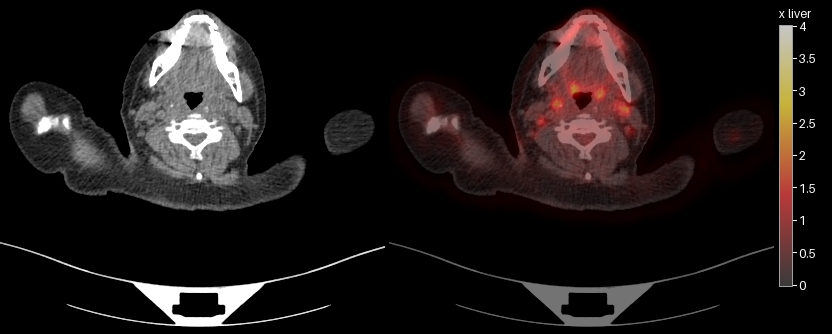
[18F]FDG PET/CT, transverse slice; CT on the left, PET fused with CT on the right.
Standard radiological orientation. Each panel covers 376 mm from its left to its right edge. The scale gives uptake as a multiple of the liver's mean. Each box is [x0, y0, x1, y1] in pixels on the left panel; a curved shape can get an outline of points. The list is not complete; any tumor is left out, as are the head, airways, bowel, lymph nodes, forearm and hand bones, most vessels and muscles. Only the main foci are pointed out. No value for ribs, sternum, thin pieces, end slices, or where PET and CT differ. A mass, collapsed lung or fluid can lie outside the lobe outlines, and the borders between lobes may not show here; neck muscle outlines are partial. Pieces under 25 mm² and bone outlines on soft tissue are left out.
Level of the middle cervical spine.
Right clavicle at [63, 118, 68, 127]. The right scapula is at [38, 117, 57, 133]. The cervical vertebra is at [166, 119, 222, 158].
Focal uptake at the level of the middle of the neck, near the midline, in front of the spine, at [179, 82, 193, 95]: peak uptake 2.3 times the liver's mean. A focus of increased uptake lies at the level of the middle of the neck, left of the midline, in front of the spine, at [205, 87, 215, 99]; peak uptake 2.0 times the liver's mean. Focal uptake at the level of the middle of the neck, right of the midline, in front of the spine, at [162, 98, 172, 108]: peak uptake 2.0 times the liver's mean. There is a focus of increased uptake at the level of the middle of the neck, left of the midline, in front of the spine (peak uptake 2.0 times the liver's mean), at [227, 103, 240, 114].